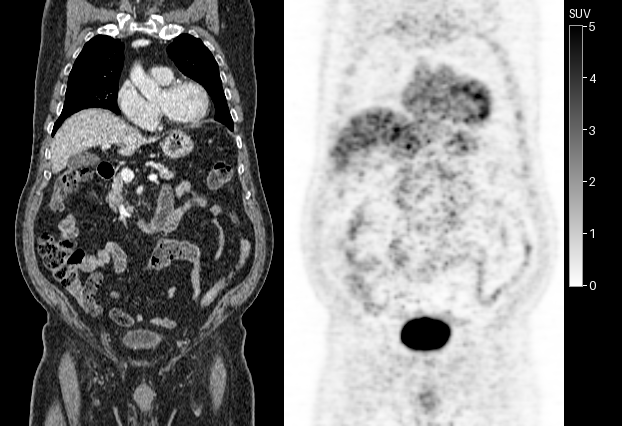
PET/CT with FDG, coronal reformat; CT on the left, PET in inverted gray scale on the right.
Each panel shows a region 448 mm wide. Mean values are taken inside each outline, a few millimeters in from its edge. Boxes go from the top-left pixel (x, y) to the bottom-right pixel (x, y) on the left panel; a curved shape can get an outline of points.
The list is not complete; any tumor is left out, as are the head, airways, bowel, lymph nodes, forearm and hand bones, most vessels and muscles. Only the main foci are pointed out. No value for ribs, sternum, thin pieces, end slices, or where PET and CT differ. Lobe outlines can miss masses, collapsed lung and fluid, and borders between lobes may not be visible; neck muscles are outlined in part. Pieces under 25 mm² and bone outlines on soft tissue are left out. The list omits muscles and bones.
The plane lies in the middle of the trunk.
Bladder, (122, 328) to (160, 348), peak above the display maximum of SUV 5. Gallbladder, (67, 152) to (97, 168), mean SUV 1.2, below the liver. Liver, (51, 109) to (157, 172), mean SUV 2.8 outside the focus. The lower lobe of the right lung is at (52, 118) to (64, 134). Middle lobe of the right lung, (58, 81) to (119, 119), mean SUV 0.5, well below the liver. Upper lobe of the left lung outline (185, 34) (192, 38) (200, 39) (200, 42) (203, 43) (203, 46) (209, 51) (217, 64) (221, 89) (229, 117) (231, 118) (231, 127) (216, 121) (216, 109) (213, 99) (204, 86) (183, 74) (166, 52) (166, 49) (174, 39): mean SUV 0.4, well below the liver. Upper lobe of the right lung (68, 36) to (122, 83): mean SUV 0.5, well below the liver. Pancreas (106, 173) to (122, 211) and (152, 163) to (173, 179): mean SUV 1.8, below the liver. Stomach with its contents, (162, 131) to (192, 159), mean SUV 2.2, below the liver. Heart muscle outline (187, 79) (203, 86) (208, 96) (207, 112) (194, 125) (172, 125) (171, 123) (166, 123) (160, 115) (157, 103) (162, 105) (163, 110) (174, 120) (192, 118) (201, 108) (201, 94) (192, 85) (180, 87) (170, 95) (163, 91) (166, 84) (174, 83) (175, 81) (186, 81): mean SUV 2.8, similar to the liver. Right atrium, (117, 81) to (156, 127), mean SUV 2.1, below the liver. The left ventricle is at (157, 86) to (201, 119), mean SUV 2.6, similar to the liver. Aorta, (130, 64) to (158, 98), mean SUV 2.4, similar to the liver. The portal or splenic vein is at (120, 167) to (133, 179) and (148, 175) to (156, 181) and (101, 143) to (110, 149), mean SUV 1.4, below the liver. Pulmonary trunk (150, 68) to (171, 85): mean SUV 2.1, below the liver.
On PET there is increased uptake at (117, 317) to (165, 350), in or next to the bladder (peak above the display maximum of SUV 5).
A focus of increased uptake lies in the liver, at (122, 145) to (125, 147); peak above the display maximum of SUV 5.